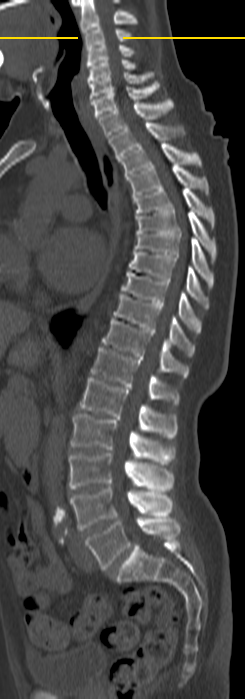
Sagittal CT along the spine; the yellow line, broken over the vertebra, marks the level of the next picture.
The line runs through the body of C3.
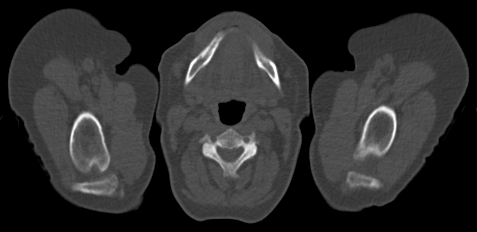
Axial CT, bone window.
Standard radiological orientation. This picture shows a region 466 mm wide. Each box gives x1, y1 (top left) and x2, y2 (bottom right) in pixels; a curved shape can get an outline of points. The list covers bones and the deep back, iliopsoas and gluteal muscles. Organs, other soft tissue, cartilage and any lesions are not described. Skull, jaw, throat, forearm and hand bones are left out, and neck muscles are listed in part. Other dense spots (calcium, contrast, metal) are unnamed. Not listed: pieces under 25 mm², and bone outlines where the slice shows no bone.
| Structure | Location |
|---|---|
| C3 | x1=200 y1=128 x2=258 y2=177 |
| left humerus | x1=353 y1=104 x2=396 y2=162 |
| right humerus | x1=69 y1=111 x2=110 y2=173 |
| left scapula | x1=347 y1=172 x2=382 y2=188 |
| right scapula | x1=72 y1=176 x2=116 y2=194 |